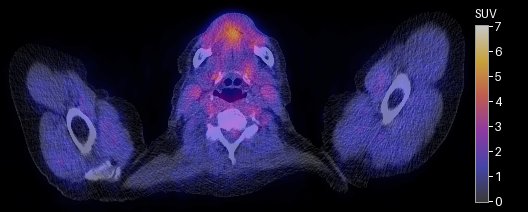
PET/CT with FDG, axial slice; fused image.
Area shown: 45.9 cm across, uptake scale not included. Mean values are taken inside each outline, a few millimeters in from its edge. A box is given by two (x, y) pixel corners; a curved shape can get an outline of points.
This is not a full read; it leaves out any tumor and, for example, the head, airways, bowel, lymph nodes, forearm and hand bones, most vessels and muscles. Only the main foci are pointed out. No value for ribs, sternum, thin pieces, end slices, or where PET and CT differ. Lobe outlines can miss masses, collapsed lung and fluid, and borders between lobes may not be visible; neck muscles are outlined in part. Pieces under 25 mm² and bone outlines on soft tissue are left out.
Level of the middle cervical spine.
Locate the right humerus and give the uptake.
At (66, 107)-(96, 155); SUVmean 0.7.
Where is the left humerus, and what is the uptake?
At (381, 73)-(410, 125); SUVmean 1.0.
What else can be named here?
Cervical vertebrae (parts of two levels): (218, 109)-(245, 125) and (250, 112)-(258, 122) and (218, 117)-(231, 130) and (235, 122)-(245, 127) and outline (209, 123) (220, 129) (223, 138) (229, 143) (234, 143) (249, 126) (255, 125) (257, 130) (238, 142) (232, 152) (235, 160) (232, 162) (229, 158) (229, 149) (220, 139) (207, 138)
Right deep back muscles (part): (195, 145)-(223, 168); SUVmean 1.2
Right clavicle: (114, 169)-(120, 177)
Right scapula: (85, 161)-(113, 179); SUVmean 0.9
Left deep back muscles (part): (238, 143)-(258, 167); SUVmean 1.1
Increased uptake at the level of the middle of the neck, over 4 cm in front of the spine, near the midline covers (205, 18)-(264, 51) (peak SUV 5.0 in this picture). There is a focus of increased uptake at the level of the middle of the neck, left of the midline, in front of the spine (peak SUV 3.7 in this picture), at (241, 61)-(254, 83). A focus of increased uptake lies at the level of the middle of the neck, right of the midline, in front of the spine, at (191, 87)-(200, 97); peak SUV 3.3 in this picture. There is a focus of increased uptake at the level of the middle of the neck, right of the midline, in front of the spine (peak SUV 3.1 in this picture), at (208, 102)-(215, 113). Focal uptake at the level of the middle of the neck, left of the midline, next to the spine, at (248, 106)-(258, 116): peak SUV 3.1 in this picture. At the edge of a vertebra, degenerative change or muscle can take up FDG; infection, inflammation or a tumor can look the same.